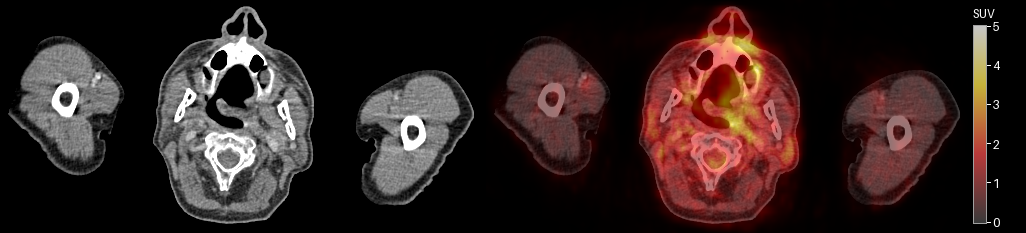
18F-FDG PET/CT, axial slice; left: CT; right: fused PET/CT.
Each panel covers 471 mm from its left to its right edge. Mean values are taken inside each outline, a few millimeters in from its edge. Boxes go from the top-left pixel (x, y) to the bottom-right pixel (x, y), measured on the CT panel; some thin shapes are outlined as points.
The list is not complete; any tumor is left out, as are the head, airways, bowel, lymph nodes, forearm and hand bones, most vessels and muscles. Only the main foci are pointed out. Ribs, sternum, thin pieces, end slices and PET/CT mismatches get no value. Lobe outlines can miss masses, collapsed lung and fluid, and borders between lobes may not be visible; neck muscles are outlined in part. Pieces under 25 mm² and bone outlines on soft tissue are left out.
Level of the upper cervical spine.
Outlined structures:
Left humerus: (401, 114) to (425, 149); SUVmean 0.7
Right humerus: (52, 82) to (78, 116); SUVmean 0.7
Cervical vertebra: (205, 133) to (255, 189); SUVmean 1.3
A focus of increased uptake lies at the level of the upper neck, over 4 cm in front of the spine, at (253, 44) to (263, 47); peak SUV 3.9 in this picture.